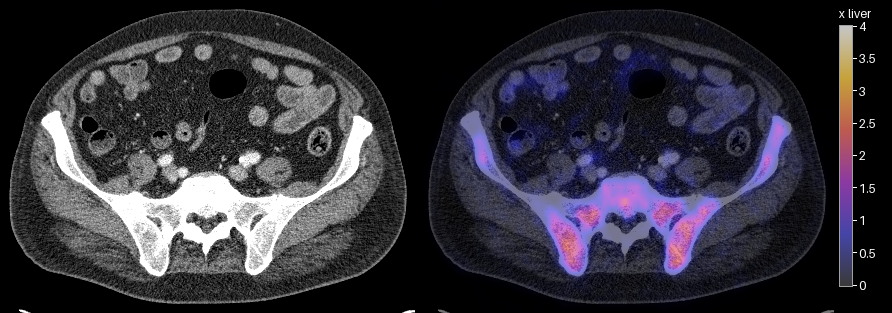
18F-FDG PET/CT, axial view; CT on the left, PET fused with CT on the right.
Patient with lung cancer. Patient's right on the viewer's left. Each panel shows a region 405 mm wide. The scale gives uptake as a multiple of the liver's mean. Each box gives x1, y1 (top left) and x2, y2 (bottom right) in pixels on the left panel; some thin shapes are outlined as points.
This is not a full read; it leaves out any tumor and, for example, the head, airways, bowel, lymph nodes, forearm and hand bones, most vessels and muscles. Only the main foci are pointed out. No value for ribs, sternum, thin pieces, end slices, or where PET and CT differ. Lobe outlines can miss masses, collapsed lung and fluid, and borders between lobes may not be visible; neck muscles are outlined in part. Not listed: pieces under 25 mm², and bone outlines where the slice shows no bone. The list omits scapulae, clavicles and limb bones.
Pelvis.
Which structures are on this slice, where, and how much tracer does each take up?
Left iliac artery: x1=240 y1=152 x2=260 y2=163. Right iliac artery: x1=158 y1=155 x2=171 y2=166. The left iliac vein is at x1=229 y1=166 x2=248 y2=180. Right iliac vein at x1=161 y1=166 x2=177 y2=180. The left deep back muscles are at x1=212 y1=243 x2=240 y2=272, mean uptake 0.1 times the liver's. Right deep back muscles x1=172 y1=243 x2=200 y2=272: mean uptake 0.2 times the liver's. Left gluteus maximus, x1=275 y1=230 x2=351 y2=272, mean uptake 0.1 times the liver's. Right gluteus maximus, x1=55 y1=226 x2=137 y2=277, mean uptake 0.1 times the liver's. The left gluteus medius is at outline 371,150 379,156 380,175 365,205 351,217 332,223 307,239 290,246 281,245 281,236 287,226 303,210 347,186 363,168, mean uptake 0.2 times the liver's. Right gluteus medius outline 38,163 48,167 92,203 119,218 128,230 128,242 117,242 50,211 35,186 32,172: mean uptake 0.1 times the liver's. The right gluteus minimus is at x1=44 y1=136 x2=74 y2=183. Left iliacus, outline 343,143 342,163 325,185 302,194 284,191 289,184 300,179 320,178 334,162, mean uptake 0.2 times the liver's. Left psoas, x1=257 y1=156 x2=290 y2=185, mean uptake 0.2 times the liver's. Right iliopsoas, x1=78 y1=155 x2=154 y2=192, mean uptake 0.2 times the liver's. Left hip bone, outline 354,115 362,116 371,124 370,134 359,147 356,171 347,180 301,206 277,235 268,265 257,274 247,272 244,263 249,233 274,208 278,196 308,196 334,178 343,163, mean uptake 1.6 times the liver's. Right hip bone outline 54,110 59,110 74,160 83,174 106,192 117,195 136,192 134,205 157,227 168,247 168,265 162,274 151,274 141,265 140,250 120,215 103,198 67,175 58,165 54,138 41,122: mean uptake 1.3 times the liver's. Sacrum x1=134 y1=175 x2=276 y2=254: mean uptake 1.3 times the liver's.